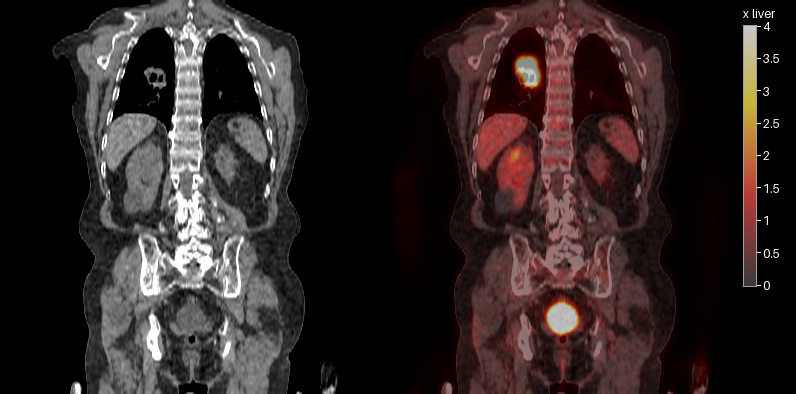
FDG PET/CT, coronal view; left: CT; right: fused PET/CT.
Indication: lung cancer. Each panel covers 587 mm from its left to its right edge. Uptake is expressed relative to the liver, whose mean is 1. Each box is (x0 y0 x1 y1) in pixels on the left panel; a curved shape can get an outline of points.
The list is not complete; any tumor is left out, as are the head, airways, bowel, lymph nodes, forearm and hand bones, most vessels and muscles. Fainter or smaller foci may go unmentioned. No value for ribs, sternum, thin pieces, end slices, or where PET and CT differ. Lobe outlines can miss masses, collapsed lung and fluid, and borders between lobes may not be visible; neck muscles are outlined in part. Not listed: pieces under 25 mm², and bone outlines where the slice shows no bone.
The plane lies in the back part of the trunk.
[{"structure": "urinary bladder", "location": "(179 310 203 327)", "uptake": "peak over 4 x liver, where the scale ends"}, {"structure": "left kidney", "location": "(214 147 236 180)"}, {"structure": "right kidney", "location": "(125 144 162 209)", "uptake": "mean uptake 1.0 times the liver's"}, {"structure": "liver", "location": "(105 113 156 171)", "uptake": "mean uptake on this slice 1.1 times the whole liver's mean"}, {"structure": "left lower lobe", "location": "(203 34 261 127)", "uptake": "mean uptake 0.3 times the liver's"}, {"structure": "right lower lobe", "location": "(113 56 174 127)", "uptake": "mean uptake 0.3 times the liver's"}, {"structure": "left upper lobe", "location": "(231 41 239 52)"}, {"structure": "right upper lobe", "location": "(124 28 172 77)", "uptake": "mean uptake 0.3 times the liver's"}, {"structure": "spleen", "location": "(227 119 266 162)", "uptake": "mean uptake 0.8 times the liver's"}, {"structure": "left deep back muscles", "location": "(207 222 225 243) and (193 6 209 27)", "uptake": "mean uptake 0.5 times the liver's"}, {"structure": "right deep back muscles", "location": "(170 6 185 27)", "uptake": "mean uptake 0.5 times the liver's"}, {"structure": "left gluteus maximus", "location": "(226 275 280 393)", "uptake": "mean uptake 0.3 times the liver's"}, {"structure": "right gluteus maximus", "location": "(101 291 132 390)", "uptake": "mean uptake 0.4 times the liver's"}, {"structure": "left gluteus medius", "location": "(240 244 258 284)", "uptake": "mean uptake 0.3 times the liver's"}, {"structure": "right gluteus medius", "location": "(113 244 140 299)", "uptake": "mean uptake 0.4 times the liver's"}, {"structure": "right psoas", "location": "(163 175 169 199)"}, {"structure": "left ilium", "location": "(221 235 244 296)", "uptake": "mean uptake 0.5 times the liver's"}, {"structure": "left ischium", "location": "(223 341 230 355)"}, {"structure": "left hip bone", "location": "(221 322 227 334)"}, {"structure": "right ilium", "location": "(138 235 159 296)", "uptake": "mean uptake 0.4 times the liver's"}, {"structure": "right hip bone", "location": "(146 316 161 359)", "uptake": "mean uptake 0.3 times the liver's"}, {"structure": "sacrum", "location": "(156 253 224 293)", "uptake": "mean uptake 0.5 times the liver's"}, {"structure": "left scapula", "location": "outline 235,22 238,22 239,27 245,34 250,34 251,38 255,38 260,55 266,65 269,66 272,63 274,66 273,77 270,77 268,74 260,58 256,44 252,43 251,40 247,40 246,37 242,37"}, {"structure": "right scapula", "location": "outline 126,13 134,16 135,19 139,19 139,21 133,28 132,33 122,33 121,37 115,38 109,62 106,68 102,68 101,65 98,65 97,59 99,56 107,56 111,52 115,34 118,31 129,31 133,27 132,19 127,18"}, {"structure": "vertebrae (parts of 17 levels)", "location": "(188 0 192 5) and (188 13 192 21) and (182 22 195 33) and (174 31 187 40) and (190 31 206 43) and (178 41 198 62) and (177 63 198 77) and (176 75 199 90) and (176 91 200 102) and (174 103 200 118) and (171 119 200 133) and (171 131 201 152) and (170 134 174 137) and (170 150 201 171) and (171 172 181 187) and (193 175 201 187) and (168 191 205 221) and (210 197 215 205) and (199 210 205 221) and (175 213 179 224) and (217 216 223 221) and (182 219 204 240) and (160 225 164 230) and (205 228 209 237) and (177 231 181 240) and (179 238 208 252) and (208 247 211 252) and (176 250 207 262)", "uptake": "mean uptake 0.8 times the liver's"}, {"structure": "right ribs", "location": "(166 28 172 37) and (127 38 136 49) and (174 41 177 49) and (122 53 128 62) and (116 69 124 80) and (112 88 118 99) and (106 113 112 124) and (102 134 105 149) and (101 163 104 177) and (106 191 109 199)"}, {"structure": "left ribs", "location": "(209 28 240 40) and (199 41 204 52) and (240 47 248 55) and (199 56 201 62) and (248 63 255 74) and (254 81 261 96) and (262 106 266 118) and (267 128 271 143) and (271 159 274 171) and (265 184 269 196)"}]
On PET there is increased uptake at (141 150 146 158), in or next to the right kidney (peak uptake 2.4 times the liver's mean).
A focus of increased uptake lies in the right lung field, in or next to the right upper lobe, at (144 56 170 87); peak over 4 x liver, where the scale ends.